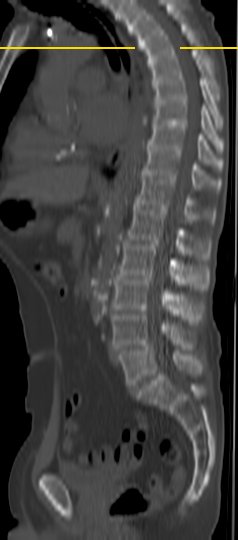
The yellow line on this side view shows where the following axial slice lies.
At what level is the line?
The slice is at T6.
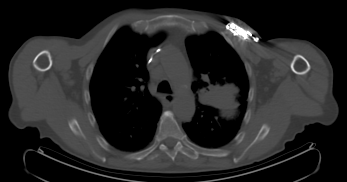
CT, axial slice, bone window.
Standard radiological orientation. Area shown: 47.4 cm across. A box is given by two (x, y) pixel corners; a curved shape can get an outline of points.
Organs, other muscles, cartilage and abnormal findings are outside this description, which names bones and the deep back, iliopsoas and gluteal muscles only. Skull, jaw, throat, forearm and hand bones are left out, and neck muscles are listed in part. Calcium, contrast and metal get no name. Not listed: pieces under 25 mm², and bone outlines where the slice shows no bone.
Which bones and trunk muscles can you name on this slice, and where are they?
[{"structure": "T6 vertebra", "location": "(157, 112)-(182, 139) and (166, 152)-(176, 159)"}, {"structure": "part of T7", "location": "(175, 142)-(197, 158) and (159, 145)-(166, 149) and (148, 155)-(156, 159)"}, {"structure": "left 2nd rib", "location": "(221, 32)-(232, 44)"}, {"structure": "left 3rd rib", "location": "(245, 63)-(251, 76)"}, {"structure": "left 4th rib", "location": "(249, 88)-(252, 100)"}, {"structure": "left 5th rib", "location": "(244, 110)-(250, 123)"}, {"structure": "left 6th rib", "location": "(235, 132)-(244, 144)"}, {"structure": "left 7th rib", "location": "outline (183, 135) (185, 135) (189, 142) (201, 149) (218, 149) (226, 154) (215, 156) (199, 153) (183, 143) (181, 139)"}, {"structure": "right 2nd rib", "location": "(103, 26)-(115, 46)"}, {"structure": "right 3rd rib", "location": "(86, 65)-(92, 79)"}, {"structure": "right 4th rib", "location": "(85, 91)-(89, 103)"}, {"structure": "right 5th rib", "location": "(88, 113)-(94, 125)"}, {"structure": "right 6th rib", "location": "(97, 137)-(108, 150)"}, {"structure": "right 7th rib", "location": "outline (156, 138) (159, 140) (158, 145) (147, 155) (140, 159) (130, 158) (127, 156) (146, 150) (154, 144)"}, {"structure": "sternum", "location": "(145, 15)-(194, 30)"}, {"structure": "left humerus", "location": "(290, 54)-(309, 74)"}, {"structure": "right humerus", "location": "(33, 49)-(52, 71)"}, {"structure": "left scapula", "location": "outline (264, 123) (269, 127) (264, 137) (256, 141) (237, 161) (235, 161) (234, 159) (240, 156) (255, 139)"}, {"structure": "right scapula", "location": "outline (72, 118) (77, 121) (86, 138) (99, 155) (104, 157) (104, 160) (92, 151) (81, 135) (76, 134) (72, 130) (69, 125) (69, 120)"}, {"structure": "left deep back muscles", "location": "(177, 154)-(195, 164)"}, {"structure": "right deep back muscles", "location": "(149, 153)-(169, 164)"}]